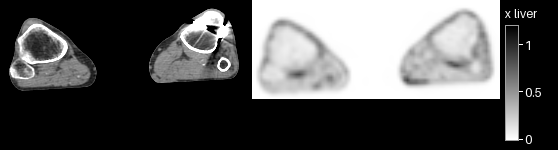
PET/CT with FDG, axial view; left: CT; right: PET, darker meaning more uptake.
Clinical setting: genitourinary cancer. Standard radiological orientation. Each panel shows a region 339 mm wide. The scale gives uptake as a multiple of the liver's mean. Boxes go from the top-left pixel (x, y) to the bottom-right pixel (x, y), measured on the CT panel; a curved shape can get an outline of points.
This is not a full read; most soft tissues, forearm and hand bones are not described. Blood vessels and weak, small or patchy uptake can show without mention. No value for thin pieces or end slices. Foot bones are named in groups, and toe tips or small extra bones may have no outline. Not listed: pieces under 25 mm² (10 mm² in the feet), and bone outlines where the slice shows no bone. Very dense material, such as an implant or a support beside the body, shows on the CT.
Lower legs.
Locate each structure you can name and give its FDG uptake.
Left fibula (217, 58) to (230, 71): mean uptake 0.2 times the liver's. Right fibula, (11, 60) to (33, 79), mean uptake 0.2 times the liver's. Left tibia, (180, 11) to (227, 53), mean uptake 0.1 times the liver's. Right tibia, (18, 24) to (67, 64), mean uptake 0.1 times the liver's.